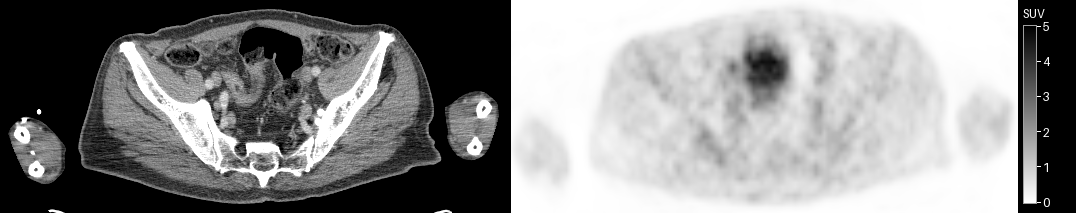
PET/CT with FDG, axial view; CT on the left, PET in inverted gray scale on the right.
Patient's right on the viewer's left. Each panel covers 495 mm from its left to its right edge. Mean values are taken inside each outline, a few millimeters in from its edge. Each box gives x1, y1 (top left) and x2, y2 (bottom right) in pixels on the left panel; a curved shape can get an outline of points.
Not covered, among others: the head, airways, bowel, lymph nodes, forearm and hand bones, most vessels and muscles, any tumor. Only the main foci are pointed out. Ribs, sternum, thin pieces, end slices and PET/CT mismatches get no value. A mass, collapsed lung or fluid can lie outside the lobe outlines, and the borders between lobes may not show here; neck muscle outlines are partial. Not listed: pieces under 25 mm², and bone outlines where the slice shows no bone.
Pelvic level.
The left iliac artery is at x1=312 y1=67 x2=320 y2=75. The right iliac artery is at x1=206 y1=79 x2=212 y2=87. Left iliac vein: x1=301 y1=67 x2=312 y2=81. Right iliac vein: x1=213 y1=74 x2=220 y2=86. Left paraspinal muscles: x1=275 y1=174 x2=295 y2=187. The right paraspinal muscles are at x1=232 y1=173 x2=257 y2=187, mean SUV 0.8. Left gluteus maximus outline 392,128 400,131 400,143 391,155 326,183 310,181 313,171 327,160: mean SUV 0.8. The right gluteus maximus is at x1=119 y1=134 x2=223 y2=187, mean SUV 0.8. Left gluteus medius x1=352 y1=57 x2=415 y2=136: mean SUV 0.7. The right gluteus medius is at outline 110,74 117,76 136,108 175,131 182,137 182,144 170,144 154,136 122,132 110,126 104,113 104,90, mean SUV 0.7. Left gluteus minimus outline 390,45 399,50 400,61 389,89 375,106 365,113 358,113 383,76 384,54: mean SUV 0.7. The right gluteus minimus is at outline 121,60 125,60 141,92 165,114 166,121 144,109 130,95 119,73, mean SUV 0.8. The left iliopsoas muscle is at x1=318 y1=42 x2=376 y2=96, mean SUV 0.7. The right iliopsoas muscle is at x1=146 y1=59 x2=203 y2=101, mean SUV 0.8. Left iliac bone, outline 380,33 391,34 394,39 385,48 375,89 355,111 328,152 313,161 319,129 316,120 323,118 323,111 333,99 346,93 360,78 380,42, mean SUV 1.1. Right iliac bone outline 124,42 134,43 158,86 173,99 202,105 214,150 209,161 206,163 193,152 172,119 142,92 132,65 119,47: mean SUV 1.2. The sacrum is at outline 207,111 211,113 215,127 235,140 232,149 239,159 246,158 246,144 259,142 275,145 285,159 311,137 311,166 308,170 301,170 300,175 279,170 268,177 265,186 261,186 258,177 251,172 234,169 221,172 215,166 218,154, mean SUV 1.1.
There is also increased uptake at x1=238 y1=53 x2=269 y2=82 (SUV up to 4.8 here).